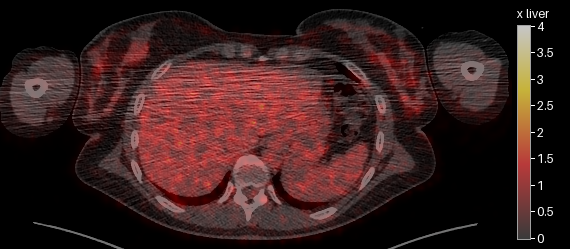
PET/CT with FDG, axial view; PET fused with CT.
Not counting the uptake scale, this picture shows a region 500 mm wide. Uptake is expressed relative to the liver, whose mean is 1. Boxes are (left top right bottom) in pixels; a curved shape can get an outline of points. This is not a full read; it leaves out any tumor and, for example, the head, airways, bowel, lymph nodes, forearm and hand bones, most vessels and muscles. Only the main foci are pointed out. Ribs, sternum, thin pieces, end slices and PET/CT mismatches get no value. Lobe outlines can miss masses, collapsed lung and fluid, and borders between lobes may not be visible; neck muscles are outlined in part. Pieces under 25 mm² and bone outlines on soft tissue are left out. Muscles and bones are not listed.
Lower chest and upper abdomen.
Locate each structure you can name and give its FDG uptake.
[{"structure": "liver", "location": "(140 62 320 193)", "uptake": "here 1.0 times the whole liver's mean"}, {"structure": "left lower lobe", "location": "outline 279,173 281,184 287,193 296,199 305,202 327,202 314,208 296,207 278,192 273,179"}, {"structure": "right lower lobe", "location": "outline 227,173 228,181 221,192 211,201 201,204 181,204 164,195 158,188 179,196 200,196 212,191"}, {"structure": "left upper lobe", "location": "(338 64 358 81)"}, {"structure": "spleen", "location": "(284 143 367 199)", "uptake": "mean uptake 0.8 times the liver's"}, {"structure": "stomach", "location": "(273 103 331 164)", "uptake": "mean uptake 0.8 times the liver's"}, {"structure": "aorta", "location": "(262 146 283 167)", "uptake": "mean uptake 0.9 times the liver's"}, {"structure": "inferior vena cava", "location": "(233 146 240 150)"}]